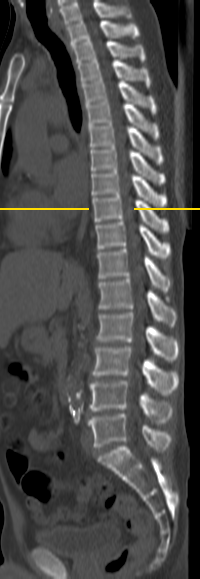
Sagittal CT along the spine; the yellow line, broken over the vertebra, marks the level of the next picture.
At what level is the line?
The line crosses the T10 vertebral body.
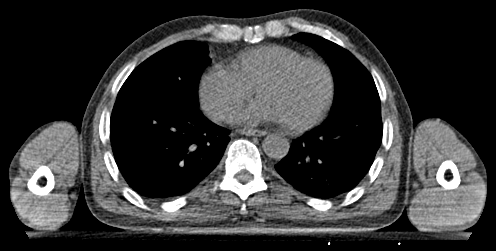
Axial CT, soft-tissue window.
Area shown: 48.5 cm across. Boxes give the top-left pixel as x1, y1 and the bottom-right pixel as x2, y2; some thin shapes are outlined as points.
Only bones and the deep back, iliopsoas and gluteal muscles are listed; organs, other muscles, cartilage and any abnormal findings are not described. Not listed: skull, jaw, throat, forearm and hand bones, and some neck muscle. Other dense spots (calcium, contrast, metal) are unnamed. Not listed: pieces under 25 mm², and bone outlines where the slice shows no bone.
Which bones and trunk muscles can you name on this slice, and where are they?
Part of T9: x1=241 y1=204 x2=246 y2=212. T10 vertebra at x1=211 y1=140 x2=267 y2=199. The left 5th rib is at x1=324 y1=30 x2=343 y2=45. Left 6th rib at x1=373 y1=72 x2=386 y2=100. The left 7th rib is at x1=382 y1=123 x2=390 y2=149. Left 8th rib at x1=370 y1=158 x2=381 y2=182. Left 9th rib at x1=341 y1=189 x2=361 y2=205. Left 10th rib: x1=307 y1=198 x2=329 y2=209. The right 6th rib is at x1=111 y1=66 x2=133 y2=92. The right 7th rib is at x1=100 y1=113 x2=109 y2=143. The right 8th rib is at x1=105 y1=153 x2=118 y2=180. Right 9th rib: x1=125 y1=189 x2=149 y2=209. Right 10th rib: x1=164 y1=197 x2=186 y2=211. The sternum is at x1=245 y1=29 x2=262 y2=42. Left humerus at x1=437 y1=161 x2=459 y2=189. The right humerus is at x1=27 y1=166 x2=53 y2=195. Left deep back muscles: x1=250 y1=193 x2=298 y2=217. Right deep back muscles at x1=187 y1=192 x2=238 y2=217.